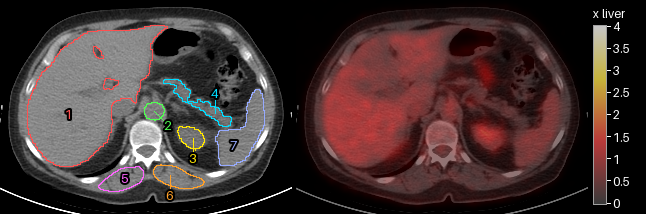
PET/CT with FDG, transverse slice; left: CT; right: fused PET/CT.
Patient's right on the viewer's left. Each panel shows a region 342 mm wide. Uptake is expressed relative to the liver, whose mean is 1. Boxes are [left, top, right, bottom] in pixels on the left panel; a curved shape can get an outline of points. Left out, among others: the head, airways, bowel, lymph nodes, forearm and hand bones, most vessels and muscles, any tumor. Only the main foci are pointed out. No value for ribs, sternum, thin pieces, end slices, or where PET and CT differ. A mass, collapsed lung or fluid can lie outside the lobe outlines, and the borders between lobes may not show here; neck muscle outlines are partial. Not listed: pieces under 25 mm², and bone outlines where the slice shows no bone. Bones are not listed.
Abdomen.
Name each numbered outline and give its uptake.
1: liver, mean uptake on this slice 0.9 times the whole liver's mean
2: aorta, mean uptake 0.9 times the liver's
3: left kidney, mean uptake 1.2 times the liver's
4: pancreas, mean uptake 0.4 times the liver's
5: right deep back muscles, mean uptake 0.4 times the liver's
6: left deep back muscles, mean uptake 0.3 times the liver's
7: spleen, mean uptake 0.7 times the liver's
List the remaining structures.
Left adrenal gland: [172, 103, 184, 111]
Right adrenal gland: [110, 117, 121, 138]
Right lower lobe: [96, 161, 117, 174]
Stomach: [151, 28, 203, 62]; mean uptake 0.3 times the liver's
Inferior vena cava: [112, 99, 134, 116]; mean uptake 0.8 times the liver's
Portal and splenic vein: [104, 80, 112, 88]